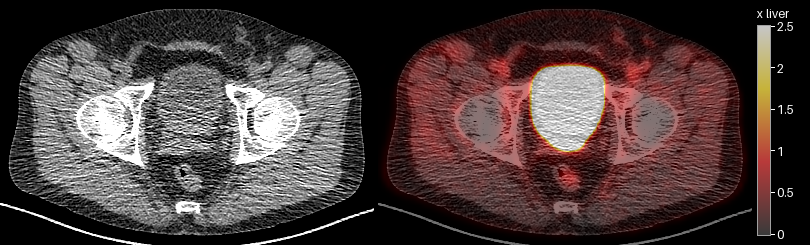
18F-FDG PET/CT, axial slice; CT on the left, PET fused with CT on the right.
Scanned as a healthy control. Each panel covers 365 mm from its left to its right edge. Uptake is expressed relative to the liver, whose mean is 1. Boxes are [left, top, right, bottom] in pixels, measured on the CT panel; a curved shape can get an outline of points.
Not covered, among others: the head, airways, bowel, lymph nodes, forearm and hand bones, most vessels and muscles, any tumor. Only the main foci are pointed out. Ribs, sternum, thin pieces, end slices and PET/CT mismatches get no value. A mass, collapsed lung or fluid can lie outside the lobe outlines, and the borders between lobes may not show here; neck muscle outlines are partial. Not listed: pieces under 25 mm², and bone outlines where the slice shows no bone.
Pelvis.
[{"structure": "bladder", "location": "[157, 64, 222, 133]", "uptake": "peak above the display maximum of 2.5 x liver"}, {"structure": "left external iliac or femoral artery", "location": "[261, 61, 272, 71]"}, {"structure": "right femoral artery", "location": "[112, 59, 120, 69]"}, {"structure": "left external iliac or femoral vein", "location": "[247, 64, 260, 78]"}, {"structure": "right femoral vein", "location": "[119, 62, 132, 77]"}, {"structure": "left gluteus maximus", "location": "[207, 147, 338, 223]", "uptake": "about 0.2 x liver"}, {"structure": "right gluteus maximus", "location": "outline 41,142 67,159 94,165 129,179 163,204 168,217 161,223 138,220 55,183 39,168", "uptake": "about 0.2 x liver"}, {"structure": "left gluteus medius", "location": "[299, 102, 340, 164]", "uptake": "about 0.3 x liver"}, {"structure": "right gluteus medius", "location": "[32, 90, 71, 155]", "uptake": "about 0.5 x liver"}, {"structure": "left gluteus minimus", "location": "outline 313,92 320,96 317,124 306,143 290,154 290,147 309,118", "uptake": "about 0.3 x liver"}, {"structure": "right gluteus minimus", "location": "outline 61,112 69,126 86,142 87,148 79,146 68,137 59,120 59,113"}, {"structure": "left iliopsoas muscle", "location": "[264, 62, 300, 91]", "uptake": "about 0.3 x liver"}, {"structure": "right iliopsoas muscle", "location": "[84, 61, 112, 86]", "uptake": "about 0.3 x liver"}, {"structure": "left pelvic bone around the acetabulum", "location": "[228, 84, 286, 163]", "uptake": "about 0.4 x liver"}, {"structure": "right pelvic bone around the acetabulum", "location": "[96, 82, 151, 166]", "uptake": "about 0.5 x liver"}, {"structure": "coccyx or lowest sacrum", "location": "[176, 201, 200, 212]"}, {"structure": "left femur", "location": "[253, 96, 300, 141]", "uptake": "about 0.2 x liver"}, {"structure": "right femur", "location": "[75, 94, 127, 143]", "uptake": "about 0.2 x liver"}]
On PET there is increased uptake at [153, 66, 225, 150], in or next to the bladder (peak above the display maximum of 2.5 x liver).